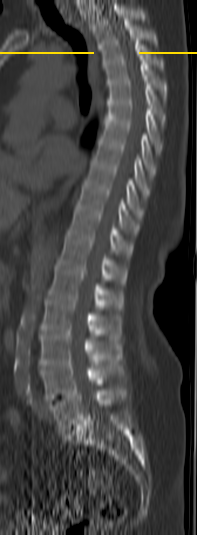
The yellow line on this side view shows where the following axial slice lies.
The line runs through the body of T3.
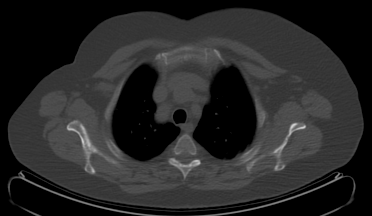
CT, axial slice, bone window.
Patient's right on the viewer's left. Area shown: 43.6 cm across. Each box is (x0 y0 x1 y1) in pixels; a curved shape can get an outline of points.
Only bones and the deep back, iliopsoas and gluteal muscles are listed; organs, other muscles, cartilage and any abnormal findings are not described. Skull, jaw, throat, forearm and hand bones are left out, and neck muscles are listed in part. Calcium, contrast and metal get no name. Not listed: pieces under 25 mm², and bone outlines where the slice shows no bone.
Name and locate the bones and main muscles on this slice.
| Structure | Location |
|---|---|
| T3 vertebra | (174 134 196 154) and outline 170,159 184,165 187,165 194,160 198,160 199,163 193,166 184,177 183,173 169,162 |
| left 2nd rib | (256 98 264 126) |
| left 3rd rib | (239 146 258 163) |
| right 2nd rib | (105 86 120 119) |
| right 3rd rib | (107 140 122 158) |
| sternum | (165 46 207 64) |
| left scapula | outline 294,122 301,122 305,127 290,135 281,155 284,166 275,169 277,159 273,155 267,155 248,168 249,162 261,153 277,147 |
| right scapula | outline 73,120 84,125 95,145 114,162 94,153 90,157 94,172 90,173 85,169 80,137 76,132 67,129 67,125 |
| left deep back muscles | (189 166 214 182) |
| right deep back muscles | (153 167 180 182) |